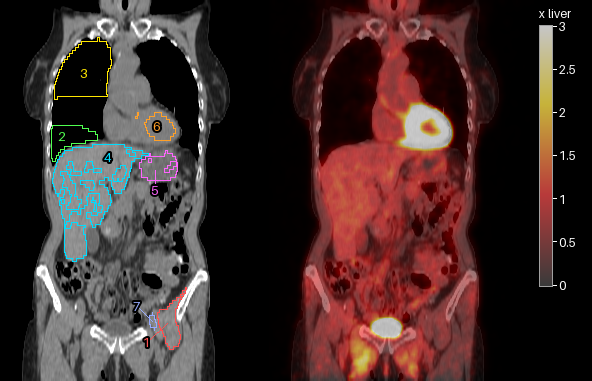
FDG PET/CT, coronal view; CT on the left, PET fused with CT on the right.
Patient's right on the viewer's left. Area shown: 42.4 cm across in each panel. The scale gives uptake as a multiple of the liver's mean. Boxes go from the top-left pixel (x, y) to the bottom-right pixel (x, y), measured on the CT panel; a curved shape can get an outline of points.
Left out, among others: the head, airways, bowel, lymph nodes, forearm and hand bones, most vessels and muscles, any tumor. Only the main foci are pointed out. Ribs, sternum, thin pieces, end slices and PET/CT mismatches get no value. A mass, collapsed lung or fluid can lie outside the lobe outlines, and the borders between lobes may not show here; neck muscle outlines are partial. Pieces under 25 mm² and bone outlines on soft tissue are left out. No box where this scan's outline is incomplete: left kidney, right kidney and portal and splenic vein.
The plane lies in the front part of the trunk.
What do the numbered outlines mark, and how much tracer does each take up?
1: left iliopsoas, mean uptake 0.6 times the liver's
2: right lower lobe, mean uptake 0.2 times the liver's
3: right upper lobe, mean uptake 0.2 times the liver's
4: liver, mean uptake on this slice 1.0 times the whole liver's mean
5: stomach, mean uptake 0.7 times the liver's
6: left ventricle, mean uptake 2.2 times the liver's
7: left external iliac or femoral vein
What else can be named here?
Urinary bladder: (102, 319) to (131, 336); peak over 3 x liver, where the scale ends
Gallbladder: (86, 228) to (98, 252); mean uptake 0.9 times the liver's
Left lower lobe: (182, 109) to (198, 155); mean uptake 0.2 times the liver's
Right middle lobe: (52, 97) to (106, 136); mean uptake 0.2 times the liver's
Left upper lobe: (138, 37) to (197, 121); mean uptake 0.2 times the liver's
Pancreas: (115, 181) to (148, 211); mean uptake 1.0 times the liver's
Myocardium: (133, 106) to (180, 143); over 3 x liver, where the scale ends
Right atrium: (102, 100) to (126, 143); mean uptake 0.9 times the liver's
Right ventricle: (127, 119) to (144, 143); mean uptake 1.6 times the liver's
Aorta: (108, 50) to (138, 111); mean uptake 0.8 times the liver's
Left external iliac or femoral artery: (152, 309) to (157, 318)
Right external iliac or femoral artery: (75, 300) to (81, 308)
Right external iliac or femoral vein: (78, 303) to (85, 324)
Pulmonary artery: (132, 75) to (150, 105); mean uptake 0.9 times the liver's
Left gluteus medius: (198, 300) to (202, 308)
Left gluteus minimus: (188, 290) to (201, 318)
Right iliopsoas: (56, 290) to (78, 343); mean uptake 0.8 times the liver's
Left ilium: outline (197, 272) (205, 272) (206, 280) (200, 280) (197, 286) (194, 287) (181, 318) (176, 318) (177, 309); mean uptake 0.6 times the liver's
Left pubic bone: (119, 328) to (145, 352); mean uptake 0.8 times the liver's
Right ilium: outline (40, 265) (46, 265) (52, 289) (60, 303) (58, 311) (53, 305) (53, 297) (45, 281) (37, 274) (37, 269) (40, 268); mean uptake 0.7 times the liver's
Right pubic bone: (91, 325) to (115, 352); mean uptake 0.9 times the liver's
Left clavicle: (132, 19) to (150, 36); mean uptake 0.5 times the liver's
Right clavicle: (97, 19) to (116, 36); mean uptake 0.5 times the liver's
Right ribs: (89, 31) to (93, 40) and (75, 41) to (80, 46) and (61, 56) to (65, 61) and (53, 69) to (56, 77) and (49, 84) to (52, 93) and (48, 103) to (52, 111) and (48, 122) to (51, 130) and (47, 144) to (50, 155) and (47, 169) to (50, 174)
Left ribs: (156, 31) to (162, 40) and (171, 41) to (175, 46) and (186, 56) to (189, 61) and (192, 69) to (196, 77) and (198, 84) to (201, 90) and (199, 100) to (203, 108) and (198, 119) to (203, 130) and (198, 144) to (201, 152) and (197, 169) to (200, 180)
Further areas of uptake in the abdomen or pelvis: (87, 350) to (99, 371); peak uptake 2.5 times the liver's mean.